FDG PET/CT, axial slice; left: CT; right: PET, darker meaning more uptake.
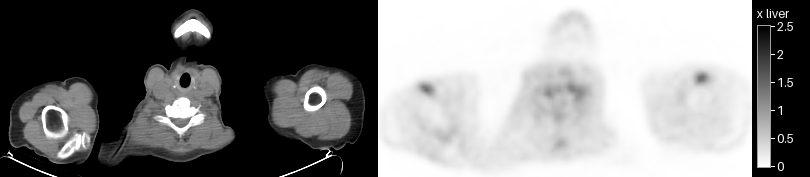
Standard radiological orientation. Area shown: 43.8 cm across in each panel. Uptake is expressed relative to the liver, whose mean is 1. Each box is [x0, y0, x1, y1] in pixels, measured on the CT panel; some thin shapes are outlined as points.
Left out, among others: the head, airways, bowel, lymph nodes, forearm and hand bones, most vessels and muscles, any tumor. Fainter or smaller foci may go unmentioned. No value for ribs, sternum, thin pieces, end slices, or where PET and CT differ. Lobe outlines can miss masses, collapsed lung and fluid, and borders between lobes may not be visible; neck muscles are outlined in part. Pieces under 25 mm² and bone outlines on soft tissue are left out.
Level of the lower cervical spine.
| Structure | Location | Uptake |
|---|---|---|
| left paraspinal muscles (part) | [188, 128, 205, 145] | about 0.3 x liver |
| right paraspinal muscles (part) | [153, 128, 173, 144] | about 0.3 x liver |
| right clavicle | [81, 134, 88, 145] | - |
| left humerus | [304, 87, 325, 110] | about 0.2 x liver |
| right humerus | [42, 105, 68, 138] | about 0.3 x liver |
| right scapula | [59, 134, 80, 156] | - |
| cervical vertebrae (parts of two levels) | [166, 98, 200, 117] and outline 201,114 203,115 202,119 193,120 184,130 177,130 167,123 154,118 156,116 162,116 167,118 177,128 184,128 194,116 199,116 and [189, 120, 201, 126] and [176, 130, 185, 135] | about 0.7 x liver |